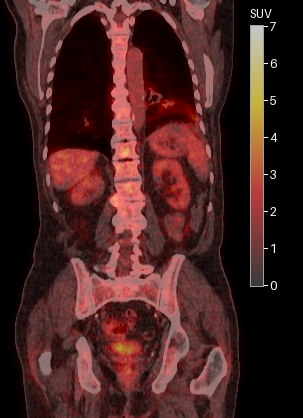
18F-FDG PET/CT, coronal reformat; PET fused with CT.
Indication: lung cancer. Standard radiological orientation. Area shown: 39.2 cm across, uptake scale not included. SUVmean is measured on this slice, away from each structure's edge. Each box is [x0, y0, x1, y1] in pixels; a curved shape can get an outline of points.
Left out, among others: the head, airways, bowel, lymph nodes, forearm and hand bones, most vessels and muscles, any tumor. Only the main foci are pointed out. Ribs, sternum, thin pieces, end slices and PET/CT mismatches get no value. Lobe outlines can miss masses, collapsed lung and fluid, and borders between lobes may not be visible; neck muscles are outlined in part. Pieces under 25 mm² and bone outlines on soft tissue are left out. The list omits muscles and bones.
The plane lies in the back part of the trunk.
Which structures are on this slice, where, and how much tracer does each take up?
Structures:
- Urinary bladder: [128, 343, 140, 351]
- Left kidney: [153, 159, 190, 207]; SUVmean about 2.3, similar to the liver
- Right kidney: [71, 176, 103, 203]; SUVmean about 2.1, similar to the liver
- Liver: [49, 148, 98, 188]; SUVmean about 2.4
- Left lower lobe: [147, 105, 166, 130] and [153, 86, 168, 98] and [146, 81, 150, 83] and [176, 112, 179, 115]
- Right lower lobe: [48, 82, 111, 158]; SUVmean about 0.6, well below the liver
- Right middle lobe: [50, 112, 54, 119]
- Left upper lobe: [132, 11, 193, 104]; SUVmean about 0.5, well below the liver
- Right upper lobe: [51, 15, 111, 111]; SUVmean about 0.4, well below the liver
- Spleen: [148, 124, 207, 181]; SUVmean about 2.1, similar to the liver
- Aorta: [126, 49, 144, 130]; SUVmean about 1.8, below the liver
Focal uptake in the chest, left of the midline, at [192, 116, 194, 119]: peak SUV 3.3 in this picture.
Further areas of uptake in the abdomen or pelvis: [117, 345, 122, 350]; peak SUV 4.6 in this picture.